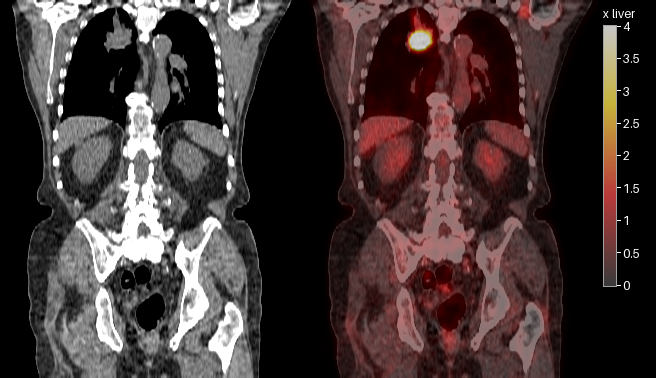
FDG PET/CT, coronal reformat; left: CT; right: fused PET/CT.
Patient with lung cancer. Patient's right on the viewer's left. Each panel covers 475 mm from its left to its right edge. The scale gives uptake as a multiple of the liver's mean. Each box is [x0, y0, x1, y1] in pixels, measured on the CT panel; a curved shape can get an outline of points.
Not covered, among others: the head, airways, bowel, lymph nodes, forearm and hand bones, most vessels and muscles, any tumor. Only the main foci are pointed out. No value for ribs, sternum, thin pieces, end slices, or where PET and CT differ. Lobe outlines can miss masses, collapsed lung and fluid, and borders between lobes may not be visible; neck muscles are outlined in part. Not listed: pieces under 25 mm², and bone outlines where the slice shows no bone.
The plane lies in the back part of the trunk.
Structures:
- Left kidney: [171, 141, 206, 180]; about 1.0 x liver
- Right kidney: [72, 137, 110, 180]; about 0.9 x liver
- Liver: [56, 116, 109, 152]; mean uptake on this slice 1.1 times the whole liver's mean
- Lower lobe of the left lung: [159, 75, 221, 130]; about 0.4 x liver
- Lower lobe of the right lung: [62, 56, 138, 127]; about 0.4 x liver
- Upper lobe of the left lung: [154, 9, 216, 90]; about 0.3 x liver
- Upper lobe of the right lung: [72, 9, 137, 58]; about 0.3 x liver
- Spleen: [184, 119, 227, 155]; about 0.8 x liver
- Aorta: [151, 34, 171, 111]; about 0.7 x liver
- Pulmonary artery: [169, 56, 184, 68]; about 0.8 x liver
- Right gluteus maximus: [48, 272, 61, 330]; about 0.3 x liver
- Left gluteus medius: [207, 228, 243, 302]; about 0.3 x liver
- Right gluteus medius: [58, 228, 88, 286]; about 0.3 x liver
- Left gluteus minimus: outline 203,259 205,259 205,268 207,269 210,283 213,284 221,297 220,302 216,302 204,286 201,274
- Left iliopsoas muscle: [185, 234, 199, 246]
- Left iliac bone, acetabulum and ischium: outline 206,219 216,219 220,225 220,227 214,227 211,231 198,259 197,283 202,287 207,305 202,318 199,318 191,327 188,327 180,337 176,349 171,349 170,337 178,333 181,318 181,300 186,283 184,272 178,265 181,250 183,247 184,250 188,250 191,253 192,250 197,249 205,236 203,225; about 0.4 x liver
- Right pelvic bone: [95, 287, 122, 352]; about 0.6 x liver
- Right iliac bone: [76, 222, 111, 280]; about 0.7 x liver
- Sacrum: [103, 237, 163, 268] and [175, 247, 179, 261]; about 0.5 x liver
- Left clavicle: [196, 0, 205, 5]
- Right clavicle: [68, 0, 89, 5]
- Left femur: [208, 303, 242, 374] and [204, 303, 207, 311]; about 0.2 x liver
- Left humerus: [228, 0, 257, 24]; about 0.2 x liver
- Right humerus: [34, 0, 55, 11]; about 0.4 x liver
- Left scapula: [228, 19, 240, 30] and [211, 3, 218, 8]
- Right scapula: outline 58,0 64,0 65,3 77,3 77,15 75,18 69,18 68,21 60,24 55,34 52,71 49,78 52,102 48,102 50,50 53,43 53,34 49,22 42,18 42,12 47,12; about 0.4 x liver
- Vertebrae (parts of 13 levels): [127, 0, 141, 5] and [146, 0, 175, 11] and [137, 9, 156, 27] and [140, 25, 150, 40] and [135, 94, 145, 99] and [129, 100, 151, 115] and [130, 116, 153, 127] and [129, 128, 153, 143] and [128, 144, 155, 158] and [128, 162, 133, 174] and [148, 162, 153, 174] and [120, 175, 137, 205] and [143, 178, 161, 205] and [123, 194, 157, 221] and [163, 200, 169, 205] and [124, 209, 159, 230] and [109, 225, 134, 240] and [152, 225, 172, 240]; about 0.7 x liver
- Right ribs: [124, 3, 135, 15] and [94, 6, 104, 15] and [80, 22, 86, 27] and [70, 37, 76, 46] and [66, 53, 70, 61] and [60, 69, 65, 77] and [59, 84, 63, 93] and [58, 106, 61, 115] and [53, 131, 57, 140] and [124, 150, 126, 155] and [53, 156, 58, 165] and [57, 181, 60, 186] and [75, 200, 77, 205]
- Left ribs: [175, 0, 178, 5] and [158, 12, 163, 18] and [200, 19, 206, 24] and [210, 34, 215, 40] and [214, 47, 219, 52] and [216, 59, 220, 68] and [218, 75, 222, 83] and [219, 87, 223, 99] and [219, 103, 223, 115] and [223, 125, 228, 136] and [157, 150, 159, 155] and [229, 156, 233, 165] and [227, 181, 230, 190]
There is a focus of increased uptake in the right lung field, in or next to the upper lobe of the right lung (peak above the display maximum of 4 x liver), at [107, 25, 132, 52]. A focus of increased uptake lies in the left arm or shoulder, at [220, 6, 226, 15]; up to 1.6 x liver. A focus of increased uptake lies in the chest, right of the midline, next to the upper lobe of the right lung, at [113, 19, 115, 24]; up to 1.5 x liver.